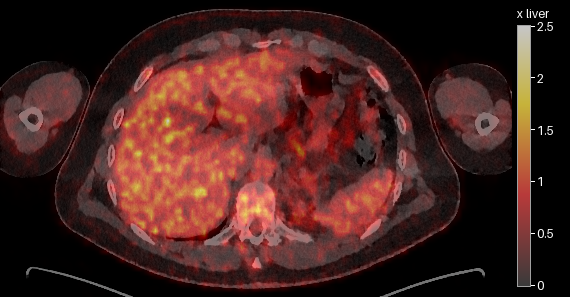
PET/CT with FDG, transverse slice; PET fused with CT.
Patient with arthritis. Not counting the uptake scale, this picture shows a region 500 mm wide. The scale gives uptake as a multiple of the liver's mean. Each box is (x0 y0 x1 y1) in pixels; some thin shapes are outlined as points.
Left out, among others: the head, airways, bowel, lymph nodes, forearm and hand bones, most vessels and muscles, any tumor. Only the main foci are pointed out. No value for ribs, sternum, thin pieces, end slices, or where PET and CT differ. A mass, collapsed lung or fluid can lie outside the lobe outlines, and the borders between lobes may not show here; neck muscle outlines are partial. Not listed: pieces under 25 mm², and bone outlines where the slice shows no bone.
Abdomen.
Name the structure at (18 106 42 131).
Right humerus, mean uptake 0.2 times the liver's.
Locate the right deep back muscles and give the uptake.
At (188 244 251 268); mean uptake 0.3 times the liver's.
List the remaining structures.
Inferior vena cava: (227 158 243 173)
Liver: (113 48 309 236); here 1.0 times the whole liver's mean
Left ribs: (368 66 387 89) and (397 115 405 132) and (398 150 405 168) and (394 183 400 202) and outline 277,219 289,230 294,232 297,230 303,235 307,233 312,240 304,242 303,240 291,239 280,233 276,228 and (361 220 380 239)
Left kidney: (293 200 307 217)
Vertebrae (parts of two levels): (236 183 281 245) and (253 260 260 266); mean uptake 1.0 times the liver's
Right ribs: (134 66 153 89) and (114 109 123 128) and (107 144 114 165) and (107 179 116 203) and outline 233,221 237,225 237,230 222,243 216,245 204,243 209,238 226,230 and (131 224 153 243)
Left deep back muscles: (261 243 331 266); mean uptake 0.3 times the liver's
Right lower lobe: (196 223 223 239)
Left humerus: (476 112 498 136); mean uptake 0.1 times the liver's
Aorta: (250 152 274 179); mean uptake 0.8 times the liver's
Portal and splenic vein: (196 128 223 144) and (296 176 324 190)
Sternum: (256 42 270 47)
Stomach: (282 63 344 150); mean uptake 0.4 times the liver's
Spleen: (315 168 393 233); mean uptake 0.8 times the liver's